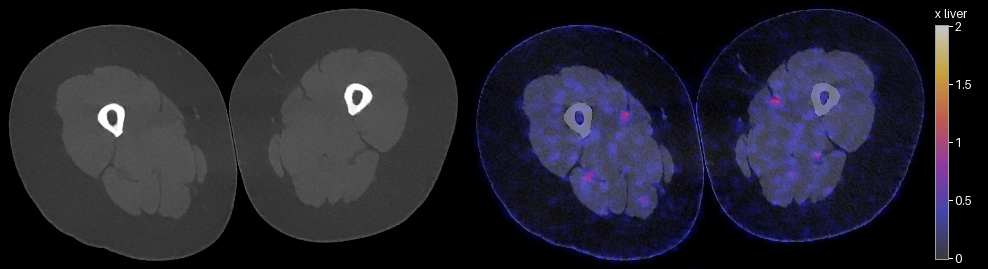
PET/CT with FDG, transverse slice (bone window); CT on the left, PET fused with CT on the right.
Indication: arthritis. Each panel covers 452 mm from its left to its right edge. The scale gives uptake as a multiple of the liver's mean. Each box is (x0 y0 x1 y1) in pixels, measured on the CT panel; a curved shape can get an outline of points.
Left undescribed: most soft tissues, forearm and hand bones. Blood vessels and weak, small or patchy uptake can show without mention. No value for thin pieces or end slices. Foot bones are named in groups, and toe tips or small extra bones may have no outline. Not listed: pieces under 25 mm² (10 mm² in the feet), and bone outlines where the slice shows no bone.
Thighs.
| Structure | Location | Uptake |
|---|---|---|
| left femur | (344 80 372 115) | mean uptake 0.2 times the liver's |
| right femur | (97 100 125 136) | mean uptake 0.2 times the liver's |